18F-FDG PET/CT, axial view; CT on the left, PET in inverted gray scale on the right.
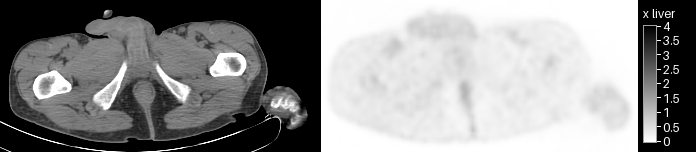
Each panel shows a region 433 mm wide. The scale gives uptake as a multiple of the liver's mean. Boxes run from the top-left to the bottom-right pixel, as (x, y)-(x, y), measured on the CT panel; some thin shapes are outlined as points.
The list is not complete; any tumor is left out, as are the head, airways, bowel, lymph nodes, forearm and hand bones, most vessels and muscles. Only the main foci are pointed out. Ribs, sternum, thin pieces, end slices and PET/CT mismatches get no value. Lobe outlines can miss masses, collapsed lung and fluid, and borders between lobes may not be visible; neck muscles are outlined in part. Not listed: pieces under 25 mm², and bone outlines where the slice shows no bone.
The slice passes through the pelvis.
Structures:
Left gluteus maximus: (166, 83)-(245, 128); mean uptake 0.2 times the liver's
Right gluteus maximus: (39, 105)-(130, 130); mean uptake 0.3 times the liver's
Right iliopsoas: (56, 64)-(61, 69)
Left inferior pubic (ischiopubic) ramus and ischium: outline (154, 63) (167, 76) (187, 86) (189, 91) (184, 101) (179, 100) (164, 83); mean uptake 0.4 times the liver's
Right inferior pubic (ischiopubic) ramus and ischium: outline (124, 62) (126, 62) (126, 68) (114, 98) (108, 108) (103, 109) (94, 102) (93, 97) (114, 79); mean uptake 0.5 times the liver's
Left femur: (210, 52)-(246, 76); mean uptake 0.5 times the liver's
Right femur: (33, 70)-(70, 99); mean uptake 0.5 times the liver's